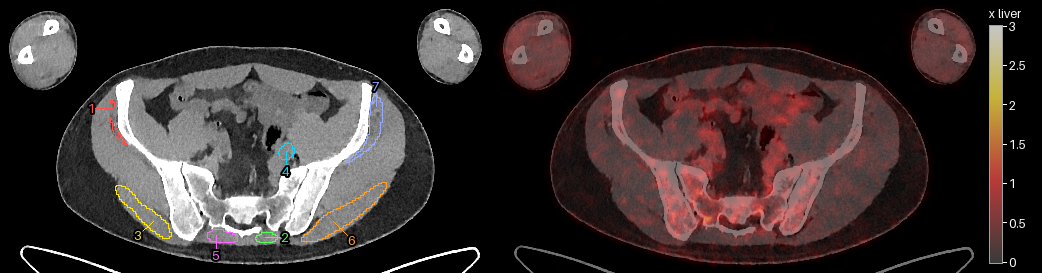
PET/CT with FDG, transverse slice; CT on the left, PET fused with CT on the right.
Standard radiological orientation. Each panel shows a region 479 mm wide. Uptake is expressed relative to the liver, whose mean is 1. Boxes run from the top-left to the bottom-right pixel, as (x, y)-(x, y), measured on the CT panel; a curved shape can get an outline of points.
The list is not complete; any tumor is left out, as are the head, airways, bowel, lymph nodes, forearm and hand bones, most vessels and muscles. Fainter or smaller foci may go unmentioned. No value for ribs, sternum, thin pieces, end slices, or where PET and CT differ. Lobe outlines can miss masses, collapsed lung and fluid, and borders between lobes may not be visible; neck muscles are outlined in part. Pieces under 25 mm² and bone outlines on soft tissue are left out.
The slice passes through the pelvis.
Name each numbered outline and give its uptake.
1: right gluteus minimus
2: left deep back muscles
3: right gluteus maximus, mean uptake 0.3 times the liver's
4: left iliac vein
5: right deep back muscles, mean uptake 0.2 times the liver's
6: left gluteus maximus, mean uptake 0.2 times the liver's
7: left gluteus minimus, mean uptake 0.2 times the liver's
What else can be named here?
Left iliac artery: (282, 126)-(289, 132)
Right iliac artery: (206, 125)-(214, 136)
Right iliac vein: (209, 135)-(215, 144)
Left gluteus medius: outline (384, 105) (397, 112) (402, 126) (399, 161) (391, 170) (364, 182) (326, 207) (324, 198) (338, 175) (355, 158) (368, 151) (380, 136); mean uptake 0.2 times the liver's
Right gluteus medius: outline (98, 118) (157, 178) (165, 195) (163, 207) (153, 207) (131, 185) (102, 167) (92, 147) (92, 125); mean uptake 0.2 times the liver's
Left iliopsoas: (289, 92)-(362, 159); mean uptake 0.2 times the liver's
Right iliopsoas: (130, 103)-(206, 157); mean uptake 0.2 times the liver's
Left ilium: outline (362, 84) (372, 87) (365, 140) (336, 165) (309, 226) (301, 233) (291, 235) (287, 223) (293, 213) (294, 200) (307, 176) (305, 168) (313, 162) (329, 159) (353, 138) (359, 126); mean uptake 0.5 times the liver's
Right ilium: outline (125, 79) (132, 79) (127, 104) (130, 129) (151, 153) (168, 162) (180, 162) (184, 187) (201, 222) (192, 239) (181, 238) (174, 232) (161, 174) (137, 147) (125, 140) (119, 130) (116, 85); mean uptake 0.6 times the liver's
Sacrum: (182, 165)-(306, 236); mean uptake 0.6 times the liver's